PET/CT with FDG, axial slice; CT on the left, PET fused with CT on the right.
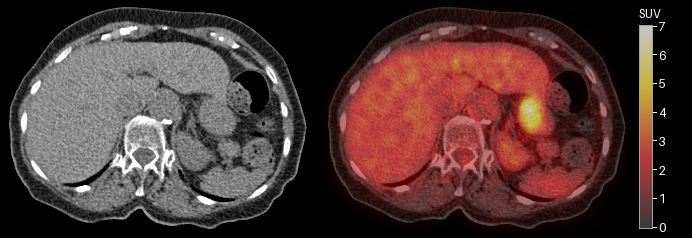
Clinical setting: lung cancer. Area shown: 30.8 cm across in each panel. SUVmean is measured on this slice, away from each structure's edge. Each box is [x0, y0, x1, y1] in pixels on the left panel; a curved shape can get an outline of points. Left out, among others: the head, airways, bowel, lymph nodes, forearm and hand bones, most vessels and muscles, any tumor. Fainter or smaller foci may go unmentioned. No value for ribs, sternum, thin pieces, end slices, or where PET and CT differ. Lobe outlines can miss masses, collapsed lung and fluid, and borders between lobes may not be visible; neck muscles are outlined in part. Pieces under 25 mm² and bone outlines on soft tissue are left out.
Abdomen.
Anatomy and uptake:
- Left adrenal gland: [188, 117, 195, 130]
- Left kidney: [177, 133, 209, 169]; SUVmean about 2.8
- Liver: [28, 42, 229, 181]; SUVmean about 2.6
- Left lower lobe: [210, 196, 224, 199]
- Right lower lobe: [79, 177, 95, 184]
- Pancreas: [225, 143, 238, 153]
- Spleen: [199, 165, 251, 196]; SUVmean about 2.1
- Stomach: [197, 94, 236, 136]; SUVmean about 4.3; within 1 cm of its outline or inside it: peak SUV 6.6 in this picture
- Aorta: [148, 91, 181, 119]; SUVmean about 2.2
- Inferior vena cava: [120, 97, 139, 113]; SUVmean about 2.0
- Left deep back muscles: [150, 180, 199, 215]; SUVmean about 0.9
- Right deep back muscles: [80, 176, 133, 207]; SUVmean about 1.0
- Vertebrae (parts of two levels): [122, 116, 167, 181] and [136, 185, 142, 195]; SUVmean about 1.7
- Right ribs: [56, 50, 70, 61] and [31, 82, 39, 93] and [22, 114, 25, 132] and [114, 154, 122, 164] and [33, 162, 45, 178] and [76, 185, 88, 190]
- Left ribs: [267, 68, 276, 82] and [282, 103, 287, 116] and [283, 139, 289, 155] and [167, 158, 173, 167] and [248, 187, 266, 198] and [197, 196, 212, 203]